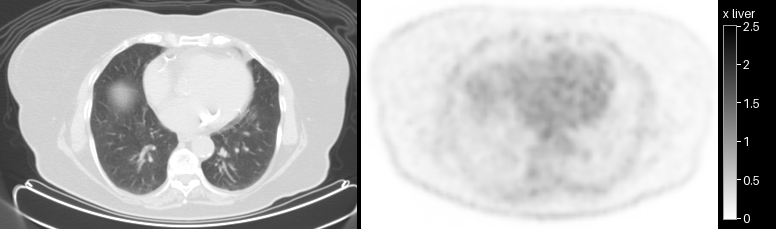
[18F]FDG PET/CT, transverse slice (lung window); CT on the left, PET in inverted gray scale on the right.
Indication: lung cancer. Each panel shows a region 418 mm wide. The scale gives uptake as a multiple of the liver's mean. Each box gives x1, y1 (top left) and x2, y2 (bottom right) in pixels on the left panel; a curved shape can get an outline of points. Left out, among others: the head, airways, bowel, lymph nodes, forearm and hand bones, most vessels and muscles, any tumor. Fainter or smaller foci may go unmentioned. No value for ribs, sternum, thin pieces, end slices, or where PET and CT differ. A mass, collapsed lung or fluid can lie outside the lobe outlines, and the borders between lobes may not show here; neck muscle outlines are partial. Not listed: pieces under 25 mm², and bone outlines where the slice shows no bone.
Thoracic level.
On this slice:
- Left lower lobe: x1=201 y1=90 x2=280 y2=191; mean uptake 0.3 times the liver's
- Right lower lobe: x1=90 y1=97 x2=177 y2=195; mean uptake 0.3 times the liver's
- Right middle lobe: x1=92 y1=43 x2=164 y2=101; mean uptake 0.3 times the liver's
- Left upper lobe: x1=247 y1=58 x2=278 y2=97
- Myocardium: outline 224,60 234,60 243,65 249,88 245,102 237,114 229,121 217,124 215,119 227,112 239,96 239,73 233,67 225,67 208,85 195,81; mean uptake 0.7 times the liver's
- Left atrium: x1=160 y1=99 x2=212 y2=133; mean uptake 0.8 times the liver's
- Right atrium: x1=143 y1=62 x2=170 y2=106; mean uptake 0.7 times the liver's
- Left ventricle: x1=191 y1=68 x2=240 y2=118; mean uptake 0.8 times the liver's
- Right ventricle: x1=172 y1=52 x2=223 y2=79; mean uptake 0.7 times the liver's
- Aorta: x1=192 y1=135 x2=213 y2=157 and x1=176 y1=80 x2=185 y2=92; mean uptake 0.7 times the liver's
- Left deep back muscles: x1=190 y1=188 x2=214 y2=200
- Right deep back muscles: x1=157 y1=190 x2=181 y2=202; mean uptake 0.5 times the liver's
- Sternum: x1=178 y1=37 x2=203 y2=44
- Vertebrae (parts of two levels): x1=171 y1=151 x2=197 y2=173 and x1=190 y1=180 x2=198 y2=183 and x1=173 y1=181 x2=180 y2=184 and x1=172 y1=183 x2=198 y2=195
- Right ribs: x1=89 y1=72 x2=98 y2=85 and x1=85 y1=101 x2=90 y2=120 and x1=90 y1=139 x2=111 y2=185 and x1=167 y1=173 x2=171 y2=185
- Left ribs: x1=252 y1=53 x2=263 y2=64 and x1=276 y1=73 x2=283 y2=85 and x1=280 y1=98 x2=285 y2=112 and x1=276 y1=128 x2=281 y2=151 and x1=198 y1=170 x2=208 y2=187